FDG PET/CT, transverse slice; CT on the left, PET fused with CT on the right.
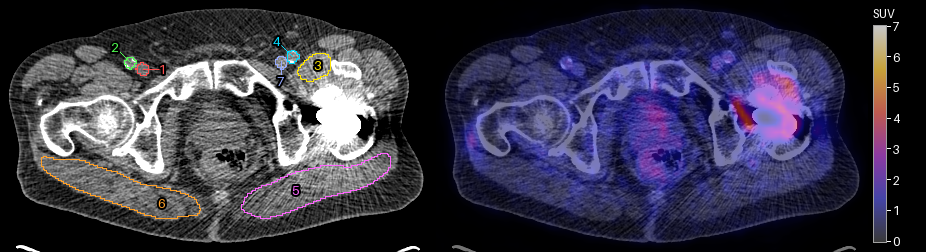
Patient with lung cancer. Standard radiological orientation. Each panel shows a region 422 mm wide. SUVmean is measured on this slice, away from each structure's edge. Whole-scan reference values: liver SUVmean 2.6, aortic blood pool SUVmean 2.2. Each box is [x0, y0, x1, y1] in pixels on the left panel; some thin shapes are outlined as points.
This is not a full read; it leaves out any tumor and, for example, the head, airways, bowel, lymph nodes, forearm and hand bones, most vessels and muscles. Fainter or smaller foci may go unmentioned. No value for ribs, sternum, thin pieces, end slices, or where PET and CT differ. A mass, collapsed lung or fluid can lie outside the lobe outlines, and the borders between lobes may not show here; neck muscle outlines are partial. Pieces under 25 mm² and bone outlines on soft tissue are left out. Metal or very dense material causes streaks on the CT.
The slice passes through the pelvis.
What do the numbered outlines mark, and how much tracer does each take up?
1: right femoral vein
2: right femoral artery
3: left iliopsoas, SUVmean about 1.0
4: left femoral artery
5: left gluteus maximus, SUVmean about 0.7
6: right gluteus maximus, SUVmean about 0.7
7: left femoral vein
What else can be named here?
Urinary bladder: [209, 121, 246, 134]; peak SUV 3.0 in this picture
Right iliopsoas: [94, 62, 129, 89]; SUVmean about 0.8
Left hip bone: outline 217,60 245,60 279,91 282,109 299,120 311,136 297,163 283,166 278,159 277,131 272,121 278,97 262,83 255,83 251,93 242,96 215,86 214,64; SUVmean about 0.9
Right acetabulum, ischium and pubic bone: outline 198,62 205,62 210,70 210,84 198,87 185,99 166,96 156,107 162,172 147,172 131,156 114,155 115,147 143,123 144,113 140,105 134,103 135,97 160,84 177,68; SUVmean about 0.9
Left femur: [313, 83, 374, 160]; SUVmean about 1.9
Right femur: [39, 95, 134, 155]; SUVmean about 0.7
There is also increased uptake at [301, 105, 314, 125] (peak SUV 4.4 in this picture).